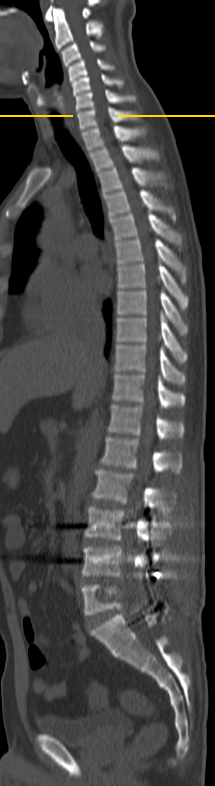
Sagittal CT along the spine; the yellow line, broken over the vertebra, marks the level of the next picture.
The line runs through the body of C7.
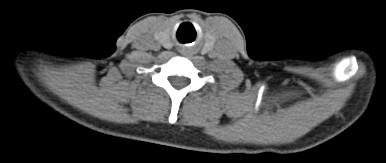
Transverse CT slice, soft-tissue window.
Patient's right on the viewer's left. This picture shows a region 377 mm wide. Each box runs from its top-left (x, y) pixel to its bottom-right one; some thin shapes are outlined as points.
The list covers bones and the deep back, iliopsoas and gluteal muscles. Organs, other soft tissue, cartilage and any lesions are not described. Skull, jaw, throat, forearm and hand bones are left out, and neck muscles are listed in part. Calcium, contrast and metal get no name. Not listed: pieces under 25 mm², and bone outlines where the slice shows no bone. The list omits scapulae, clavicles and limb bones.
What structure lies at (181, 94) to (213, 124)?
Left deep back muscles (part).
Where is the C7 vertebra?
Outline (172, 58) (187, 59) (197, 70) (198, 78) (211, 76) (213, 81) (206, 81) (199, 88) (186, 92) (179, 101) (176, 118) (169, 121) (171, 96) (162, 86) (155, 85) (150, 72) (139, 74) (137, 69) (162, 66).
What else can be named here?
Right deep back muscles (part): (136, 88) to (167, 116)